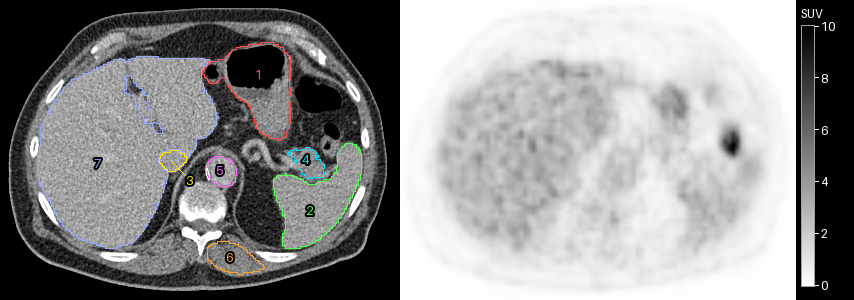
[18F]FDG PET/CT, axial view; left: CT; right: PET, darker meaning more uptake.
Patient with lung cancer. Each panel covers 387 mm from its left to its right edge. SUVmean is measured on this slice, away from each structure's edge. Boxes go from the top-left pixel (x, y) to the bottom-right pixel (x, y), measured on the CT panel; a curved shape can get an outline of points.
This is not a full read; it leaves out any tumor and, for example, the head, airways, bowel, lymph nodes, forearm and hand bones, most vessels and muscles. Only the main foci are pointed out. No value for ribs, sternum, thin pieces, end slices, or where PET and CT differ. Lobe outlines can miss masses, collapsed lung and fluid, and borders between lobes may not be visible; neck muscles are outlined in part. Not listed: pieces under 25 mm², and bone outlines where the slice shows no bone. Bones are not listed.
Abdomen.
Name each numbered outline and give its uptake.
1: stomach, SUVmean about 1.6; within 1 cm of its outline or inside it: peak SUV 5.1 in this picture
2: spleen, SUVmean about 2.4
3: inferior vena cava, SUVmean about 2.6
4: pancreas, SUVmean about 1.6
5: aorta, SUVmean about 2.3
6: left deep back muscles, SUVmean about 1.1
7: liver, SUVmean about 2.8
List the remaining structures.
Portal and splenic vein: (134, 93) to (150, 122) and (279, 153) to (296, 168)
Right deep back muscles: (137, 240) to (195, 271); SUVmean about 1.1
There is also increased uptake at (321, 128) to (340, 157) (peak over SUV 10, where the scale ends).